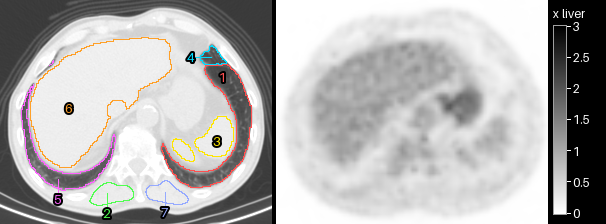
[18F]FDG PET/CT, axial slice (lung window); CT on the left, PET in inverted gray scale on the right.
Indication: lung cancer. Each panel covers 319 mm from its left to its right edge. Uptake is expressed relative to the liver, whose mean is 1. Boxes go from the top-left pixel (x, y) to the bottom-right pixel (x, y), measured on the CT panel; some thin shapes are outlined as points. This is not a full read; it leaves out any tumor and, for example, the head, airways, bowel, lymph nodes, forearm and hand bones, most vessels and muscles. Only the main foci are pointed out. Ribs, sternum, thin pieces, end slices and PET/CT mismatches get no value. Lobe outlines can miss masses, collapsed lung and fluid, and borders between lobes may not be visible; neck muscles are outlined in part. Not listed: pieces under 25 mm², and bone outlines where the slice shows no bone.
Lower chest and upper abdomen.
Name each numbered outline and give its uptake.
1: left lower lobe, mean uptake 0.3 times the liver's
2: right deep back muscles, mean uptake 0.5 times the liver's
3: spleen, mean uptake 0.8 times the liver's
4: left upper lobe
5: right lower lobe, mean uptake 0.3 times the liver's
6: liver, here 1.0 times the whole liver's mean
7: left deep back muscles, mean uptake 0.5 times the liver's
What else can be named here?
Stomach: (158, 75) to (203, 129); mean uptake 1.4 times the liver's
Aorta: (136, 105) to (158, 126); mean uptake 1.0 times the liver's
Inferior vena cava: (108, 101) to (125, 117)
Vertebrae (parts of two levels): (115, 130) to (159, 183) and (136, 185) to (143, 201); mean uptake 1.0 times the liver's
Right ribs: (36, 65) to (43, 73) and (16, 93) to (24, 108) and (17, 128) to (23, 145) and (107, 158) to (117, 175) and (29, 169) to (42, 186) and (67, 194) to (85, 200)
Left ribs: (222, 50) to (238, 69) and (248, 91) to (256, 106) and (250, 125) to (256, 141) and (159, 157) to (171, 175) and (232, 164) to (244, 180) and (192, 190) to (210, 197)